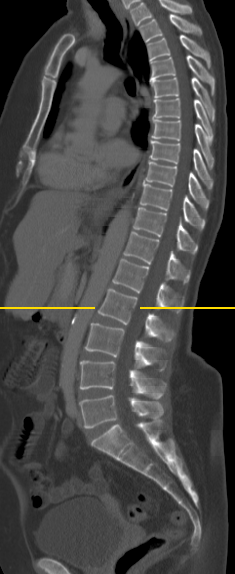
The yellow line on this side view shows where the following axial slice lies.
The line crosses the L2 vertebral body.
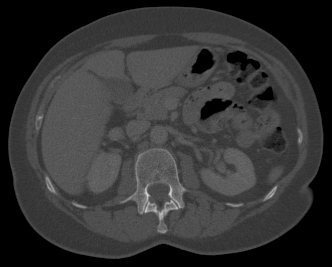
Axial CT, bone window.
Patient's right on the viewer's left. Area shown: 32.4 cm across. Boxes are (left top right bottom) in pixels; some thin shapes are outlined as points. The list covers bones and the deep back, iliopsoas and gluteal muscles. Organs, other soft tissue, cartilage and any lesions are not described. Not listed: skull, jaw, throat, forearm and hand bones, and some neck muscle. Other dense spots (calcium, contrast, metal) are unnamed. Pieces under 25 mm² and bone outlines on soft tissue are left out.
Anatomy:
- Part of L1: (157 200 176 233) and (145 202 156 211)
- L2 vertebra: (120 148 186 213)
- Left 10th rib: (297 128 301 142)
- Left 11th rib: (264 185 276 201)
- Left 12th rib: (227 203 243 205)
- Right 10th rib: (36 113 42 128)
- Right 11th rib: (45 175 55 191)
- Right 12th rib: (73 202 86 207)
- Left deep back muscles: (170 199 229 236)
- Right deep back muscles: (88 208 155 238)
- Left psoas: (179 154 198 187)
- Right psoas: (119 160 132 193)